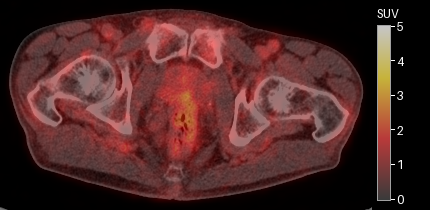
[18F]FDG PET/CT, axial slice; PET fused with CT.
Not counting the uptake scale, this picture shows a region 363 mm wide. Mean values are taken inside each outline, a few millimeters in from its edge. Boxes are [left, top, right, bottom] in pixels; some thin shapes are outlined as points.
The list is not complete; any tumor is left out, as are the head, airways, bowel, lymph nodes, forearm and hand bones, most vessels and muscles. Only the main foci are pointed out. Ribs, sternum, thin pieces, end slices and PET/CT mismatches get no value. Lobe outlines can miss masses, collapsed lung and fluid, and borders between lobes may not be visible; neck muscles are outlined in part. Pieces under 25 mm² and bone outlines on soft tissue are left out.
The slice passes through the pelvis.
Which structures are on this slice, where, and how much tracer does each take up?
Outlined structures:
- Left femoral artery: [269, 40, 279, 51]
- Right femoral artery: [101, 24, 112, 36]
- Left femoral vein: [255, 46, 268, 57]
- Right femoral vein: [112, 31, 120, 39]
- Left gluteus maximus: [193, 141, 328, 187]; SUVmean about 0.5
- Right gluteus maximus: [39, 126, 155, 184]; SUVmean about 0.6
- Left iliopsoas: [277, 54, 306, 77]; SUVmean about 0.8
- Right iliopsoas: [70, 34, 100, 50]; SUVmean about 0.6
- Left acetabulum and ischium: [229, 89, 269, 147]; SUVmean about 0.8
- Left pubic bone: [189, 29, 223, 68]; SUVmean about 1.4
- Right hip bone around the acetabulum: [87, 57, 131, 134]; SUVmean about 0.8
- Right pubic bone: [146, 23, 188, 62]; SUVmean about 1.0
- Coccyx or lowest sacrum: [167, 166, 180, 180]
- Left femur: [253, 74, 347, 142]; SUVmean about 0.5
- Right femur: [28, 54, 115, 125]; SUVmean about 0.6